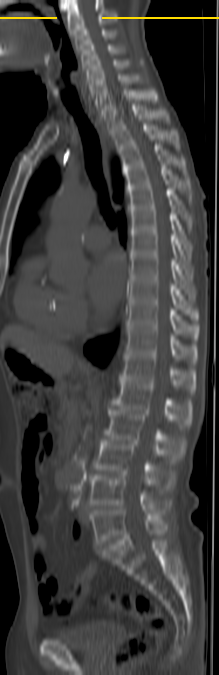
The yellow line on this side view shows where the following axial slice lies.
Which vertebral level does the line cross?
The line runs through the body of C2.
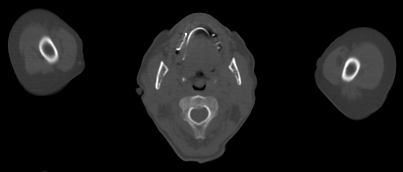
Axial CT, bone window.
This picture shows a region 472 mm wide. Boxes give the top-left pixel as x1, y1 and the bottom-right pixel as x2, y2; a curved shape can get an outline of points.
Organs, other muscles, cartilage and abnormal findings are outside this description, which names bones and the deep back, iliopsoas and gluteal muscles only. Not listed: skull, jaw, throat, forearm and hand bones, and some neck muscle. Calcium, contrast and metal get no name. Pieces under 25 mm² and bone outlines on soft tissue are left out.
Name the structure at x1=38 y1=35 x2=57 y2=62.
Right humerus.
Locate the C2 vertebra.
At x1=181 y1=95 x2=217 y2=138.
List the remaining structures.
Left humerus: x1=342 y1=55 x2=360 y2=81